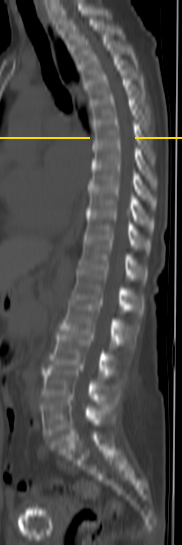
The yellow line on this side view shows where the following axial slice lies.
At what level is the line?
The line runs through the body of T7.
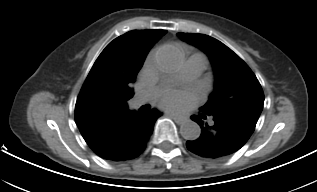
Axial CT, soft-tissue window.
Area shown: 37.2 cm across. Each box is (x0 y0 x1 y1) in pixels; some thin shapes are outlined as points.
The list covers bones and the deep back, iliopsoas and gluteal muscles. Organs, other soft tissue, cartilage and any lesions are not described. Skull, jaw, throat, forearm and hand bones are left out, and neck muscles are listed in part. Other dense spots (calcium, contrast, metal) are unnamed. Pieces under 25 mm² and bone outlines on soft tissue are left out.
On this slice:
T7 vertebra: (154 119 178 143) and (152 150 180 160)
Left 3rd rib: (215 37 243 58)
Left 4th rib: (256 74 264 86)
Left 5th rib: (264 98 269 108)
Left 6th rib: (256 116 263 131)
Left 7th rib: (225 145 247 164)
Right 3rd rib: (85 36 113 76)
Right 4th rib: (69 98 75 113)
Right 5th rib: (69 120 75 131)
Right 6th rib: (77 136 85 148)
Right 7th rib: (92 156 111 168)
Sternum: (150 20 177 29)
Left scapula: (245 123 283 155)
Right scapula: (47 120 88 165)
Left deep back muscles: (172 158 197 171)
Right deep back muscles: (138 157 163 170)